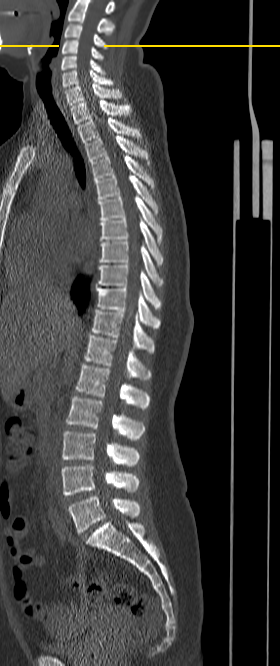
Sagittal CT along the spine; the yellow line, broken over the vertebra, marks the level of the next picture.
The line runs through the body of C4.
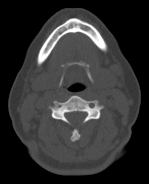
Transverse CT slice, bone window.
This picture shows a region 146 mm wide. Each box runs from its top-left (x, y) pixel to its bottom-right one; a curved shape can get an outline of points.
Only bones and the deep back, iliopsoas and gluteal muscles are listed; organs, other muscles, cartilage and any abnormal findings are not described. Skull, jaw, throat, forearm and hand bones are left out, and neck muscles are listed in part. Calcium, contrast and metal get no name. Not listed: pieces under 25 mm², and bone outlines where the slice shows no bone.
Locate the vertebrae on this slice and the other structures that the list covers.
Labeled structures:
Part of C3: (71, 130) to (80, 140)
C4: (51, 96) to (102, 121)